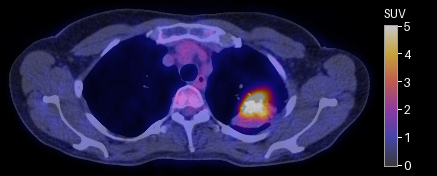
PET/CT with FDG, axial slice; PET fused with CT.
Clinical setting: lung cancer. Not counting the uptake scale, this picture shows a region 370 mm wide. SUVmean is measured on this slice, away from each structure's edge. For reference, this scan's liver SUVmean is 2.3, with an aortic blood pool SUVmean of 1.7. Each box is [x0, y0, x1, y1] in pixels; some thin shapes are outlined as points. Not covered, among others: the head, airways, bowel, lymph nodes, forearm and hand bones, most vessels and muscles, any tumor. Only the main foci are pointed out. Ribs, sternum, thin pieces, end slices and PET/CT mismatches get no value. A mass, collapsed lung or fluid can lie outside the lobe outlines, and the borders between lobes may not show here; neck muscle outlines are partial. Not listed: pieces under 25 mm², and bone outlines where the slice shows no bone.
Chest.
Left upper lobe, [207, 48, 286, 122] and [236, 128, 255, 132], SUVmean about 0.5, well below the liver. Right upper lobe [83, 37, 184, 135]: SUVmean about 0.4, well below the liver. Left deep back muscles [194, 125, 222, 147]: SUVmean about 0.7. Right deep back muscles [157, 125, 184, 147]: SUVmean about 0.7. Left scapula at outline 322,98 335,99 336,103 322,108 314,122 297,138 297,144 302,149 292,151 284,147 277,148 267,157 266,153 273,143 295,135 312,121. The right scapula is at outline 52,95 57,96 66,121 78,132 100,142 107,152 106,156 96,146 90,145 81,149 74,147 80,141 79,136 64,122 56,105 43,100 45,96. Sternum: [159, 23, 218, 42]. Vertebrae (parts of two levels), [173, 85, 202, 107] and [197, 111, 204, 116] and [173, 113, 182, 118] and [173, 114, 207, 150] and [162, 125, 167, 132] and [213, 125, 218, 130], SUVmean about 1.9. The right ribs are at [100, 40, 118, 56] and [76, 82, 82, 96] and outline 86,114 90,114 114,137 120,139 133,139 141,136 151,125 164,119 157,132 138,139 117,139 97,129. Left ribs at [268, 56, 286, 79] and [285, 96, 295, 116] and [204, 106, 210, 115] and [218, 122, 264, 141].
There is a focus of increased uptake in the chest, left of the midline, next to the left upper lobe (peak over SUV 5, where the scale ends), at [240, 90, 268, 117].